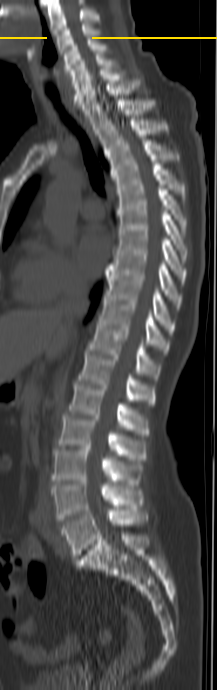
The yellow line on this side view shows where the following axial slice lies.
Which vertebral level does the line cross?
The line runs through the body of C3.
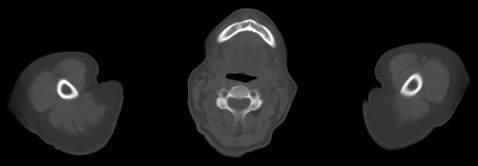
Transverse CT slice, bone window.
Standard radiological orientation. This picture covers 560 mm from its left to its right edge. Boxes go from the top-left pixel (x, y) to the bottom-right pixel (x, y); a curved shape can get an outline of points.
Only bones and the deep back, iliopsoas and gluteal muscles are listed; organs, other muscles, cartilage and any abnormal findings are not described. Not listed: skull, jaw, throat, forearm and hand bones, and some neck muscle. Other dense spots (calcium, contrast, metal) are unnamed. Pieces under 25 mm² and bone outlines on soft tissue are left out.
Labeled structures:
C3 vertebra: (216, 85) to (262, 123)
Left humerus: (400, 73) to (422, 96)
Right humerus: (56, 79) to (78, 100)